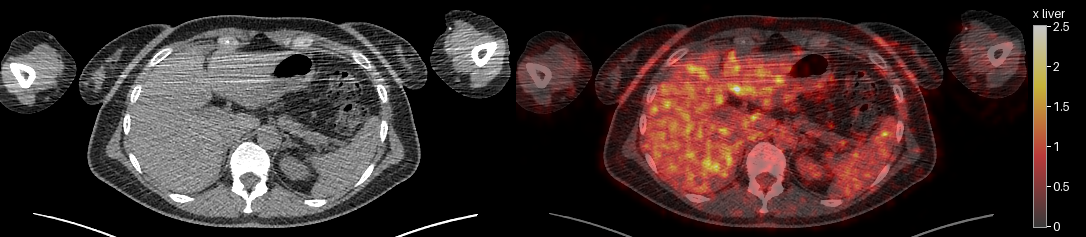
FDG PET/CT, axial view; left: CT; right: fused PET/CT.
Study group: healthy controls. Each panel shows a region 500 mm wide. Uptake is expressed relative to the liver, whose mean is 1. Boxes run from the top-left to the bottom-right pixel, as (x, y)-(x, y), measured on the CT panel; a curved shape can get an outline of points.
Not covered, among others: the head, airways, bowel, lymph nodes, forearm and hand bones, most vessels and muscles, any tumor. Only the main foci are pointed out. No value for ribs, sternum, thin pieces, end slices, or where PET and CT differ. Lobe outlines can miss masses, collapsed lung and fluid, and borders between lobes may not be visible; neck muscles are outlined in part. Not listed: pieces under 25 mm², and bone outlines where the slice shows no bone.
The slice passes through the abdomen.
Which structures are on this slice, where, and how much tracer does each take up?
Left adrenal gland at (284, 137)-(297, 147). Right adrenal gland at (222, 147)-(226, 159). Left kidney: (281, 157)-(306, 178). The liver is at (130, 45)-(291, 192), mean uptake on this slice 1.0 times the whole liver's mean. Pancreas: (285, 121)-(315, 138). Spleen, (307, 117)-(380, 198), mean uptake 0.8 times the liver's. Stomach (270, 51)-(315, 98): mean uptake 0.4 times the liver's. Aorta, (258, 127)-(278, 149), mean uptake 0.8 times the liver's. Inferior vena cava (221, 128)-(243, 146): mean uptake 0.9 times the liver's. Portal and splenic vein at (206, 107)-(225, 116) and (292, 131)-(304, 136). The left deep back muscles are at (255, 191)-(303, 216), mean uptake 0.2 times the liver's. The right deep back muscles are at (195, 189)-(242, 215), mean uptake 0.2 times the liver's. Left humerus (471, 42)-(496, 66): mean uptake 0.2 times the liver's. The right humerus is at (10, 63)-(35, 87), mean uptake 0.2 times the liver's. The vertebrae (parts of two levels) are at (231, 142)-(268, 188) and (232, 189)-(265, 211), mean uptake 0.8 times the liver's. The right ribs are at (151, 49)-(170, 64) and (131, 86)-(140, 102) and (124, 115)-(130, 133) and (131, 154)-(140, 171) and (171, 194)-(193, 202). Left ribs: (354, 54)-(370, 68) and (377, 85)-(387, 101) and (381, 122)-(387, 141) and (355, 166)-(373, 185) and (306, 200)-(323, 205).